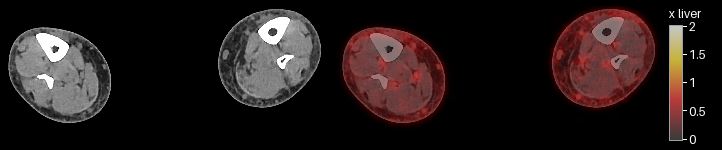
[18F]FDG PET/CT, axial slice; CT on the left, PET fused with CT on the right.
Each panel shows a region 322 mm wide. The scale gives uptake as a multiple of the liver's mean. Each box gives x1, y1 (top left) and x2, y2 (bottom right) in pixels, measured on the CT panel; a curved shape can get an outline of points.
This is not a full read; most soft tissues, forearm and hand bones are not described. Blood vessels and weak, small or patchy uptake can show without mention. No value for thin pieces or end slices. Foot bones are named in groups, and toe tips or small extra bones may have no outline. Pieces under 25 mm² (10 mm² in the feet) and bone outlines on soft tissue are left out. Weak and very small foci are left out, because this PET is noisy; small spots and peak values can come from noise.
Lower legs.
| Structure | Location | Uptake |
|---|---|---|
| left fibula | x1=278 y1=54 x2=292 y2=68 | - |
| right fibula | x1=38 y1=74 x2=52 y2=87 | - |
| left tibia | x1=259 y1=15 x2=289 y2=44 | about 0.1 x liver |
| right tibia | x1=37 y1=32 x2=68 y2=61 | about 0.1 x liver |